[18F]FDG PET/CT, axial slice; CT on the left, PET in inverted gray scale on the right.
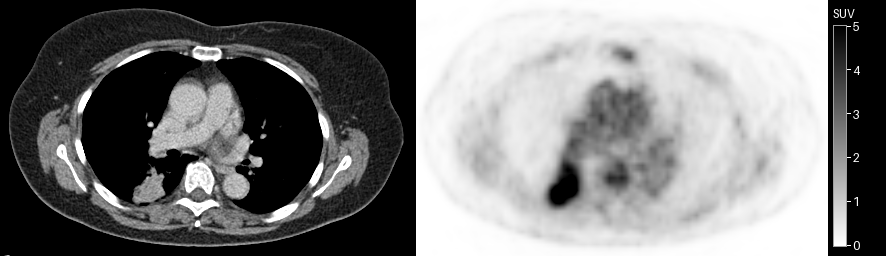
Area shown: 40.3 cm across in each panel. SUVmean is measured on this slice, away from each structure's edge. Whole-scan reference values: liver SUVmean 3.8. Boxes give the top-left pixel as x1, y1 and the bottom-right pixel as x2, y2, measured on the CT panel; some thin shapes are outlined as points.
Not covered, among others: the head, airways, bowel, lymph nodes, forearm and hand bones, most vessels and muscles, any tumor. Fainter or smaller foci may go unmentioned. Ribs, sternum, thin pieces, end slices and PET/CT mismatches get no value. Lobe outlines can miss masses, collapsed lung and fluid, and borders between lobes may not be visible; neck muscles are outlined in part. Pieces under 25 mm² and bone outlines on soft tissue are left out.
The slice passes through the chest.
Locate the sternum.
At x1=193 y1=46 x2=221 y2=60.
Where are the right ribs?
At x1=117 y1=50 x2=149 y2=66 and x1=77 y1=90 x2=90 y2=112 and x1=76 y1=141 x2=84 y2=163 and x1=94 y1=182 x2=126 y2=209.
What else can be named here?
Upper lobe of the left lung: x1=218 y1=58 x2=321 y2=155; mean SUV 0.8, well below the liver
Left scapula: x1=314 y1=156 x2=350 y2=195
Vertebra: x1=185 y1=162 x2=213 y2=194 and x1=176 y1=198 x2=218 y2=215; mean SUV 3.4
Right scapula: x1=57 y1=145 x2=85 y2=189
Left paraspinal muscles: x1=202 y1=210 x2=238 y2=228; mean SUV 1.2
Aorta: x1=170 y1=84 x2=206 y2=115 and x1=222 y1=172 x2=249 y2=198; mean SUV 2.7, below the liver
Middle lobe of the right lung: x1=84 y1=98 x2=150 y2=151; mean SUV 0.5, well below the liver
Lower lobe of the left lung: x1=234 y1=138 x2=321 y2=212; mean SUV 0.8, well below the liver
Upper lobe of the right lung: x1=90 y1=52 x2=198 y2=132; mean SUV 0.7, well below the liver
Right paraspinal muscles: x1=153 y1=207 x2=192 y2=224; mean SUV 1.2
Pulmonary artery: outline 219,82 230,90 226,120 214,127 203,140 190,146 163,151 154,149 156,136 177,132 202,117 207,107 208,88 and x1=254 y1=158 x2=261 y2=166; mean SUV 2.9, below the liver
Left ribs: x1=265 y1=59 x2=301 y2=83 and x1=319 y1=115 x2=327 y2=138 and x1=310 y1=164 x2=321 y2=186 and x1=265 y1=204 x2=297 y2=221
Lower lobe of the right lung: x1=82 y1=135 x2=147 y2=201 and x1=161 y1=155 x2=195 y2=194; mean SUV 0.8, well below the liver
There is a focus of increased uptake in the chest, right of the midline, next to the lower lobe of the right lung (peak above the display maximum of SUV 5), at x1=135 y1=175 x2=160 y2=203.